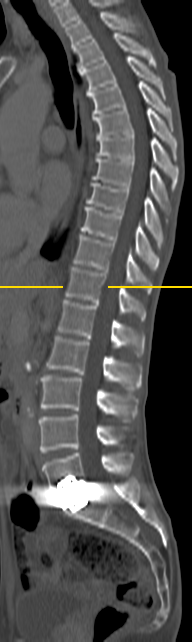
Sagittal CT along the spine; the yellow line, broken over the vertebra, marks the level of the next picture.
The line runs through the body of T12.
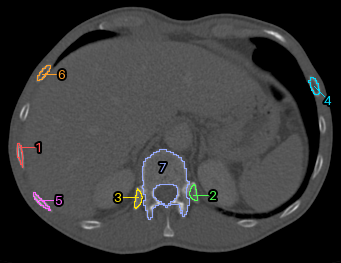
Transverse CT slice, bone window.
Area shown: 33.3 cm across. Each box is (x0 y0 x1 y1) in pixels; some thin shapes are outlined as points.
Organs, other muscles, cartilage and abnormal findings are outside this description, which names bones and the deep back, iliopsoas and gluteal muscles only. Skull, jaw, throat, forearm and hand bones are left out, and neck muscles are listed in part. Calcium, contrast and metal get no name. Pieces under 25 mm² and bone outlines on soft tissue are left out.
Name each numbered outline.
1: right rib 9
2: left rib 12
3: right rib 12
4: left rib 7
5: right rib 10
6: right rib 7
7: T12
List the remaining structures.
Part of T11: (163 225 173 236)
Left rib 8: (319 115 324 131)
Left rib 9: (313 154 321 177)
Left rib 10: (280 200 299 216)
Left rib 11: (239 220 256 227)
Right rib 8: (20 103 29 119)
Right rib 11: (80 222 99 228)
Left paraspinal muscles: (176 211 241 241)
Right paraspinal muscles: (102 214 162 241)